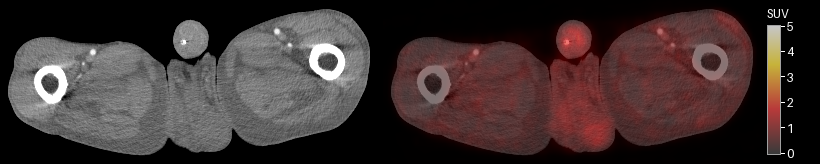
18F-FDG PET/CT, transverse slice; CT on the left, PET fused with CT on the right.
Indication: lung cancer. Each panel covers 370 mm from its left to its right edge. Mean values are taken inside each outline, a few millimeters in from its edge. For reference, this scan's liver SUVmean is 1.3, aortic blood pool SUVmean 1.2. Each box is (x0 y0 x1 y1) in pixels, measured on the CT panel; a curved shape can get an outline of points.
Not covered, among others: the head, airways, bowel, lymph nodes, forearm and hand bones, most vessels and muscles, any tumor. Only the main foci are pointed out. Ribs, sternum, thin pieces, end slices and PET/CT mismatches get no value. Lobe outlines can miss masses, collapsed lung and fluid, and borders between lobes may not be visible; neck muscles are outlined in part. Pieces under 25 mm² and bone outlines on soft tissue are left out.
Level of the upper thighs, below the pelvic bones.
Anatomy and uptake:
- Left gluteus maximus: (313 95 332 111)
- Right gluteus maximus: (107 128 129 136)
- Left femur: (309 43 344 80); mean SUV 0.3
- Right femur: (34 65 67 104); mean SUV 0.2